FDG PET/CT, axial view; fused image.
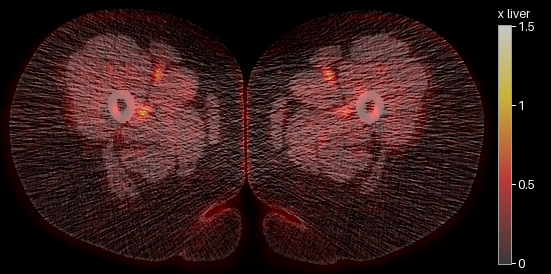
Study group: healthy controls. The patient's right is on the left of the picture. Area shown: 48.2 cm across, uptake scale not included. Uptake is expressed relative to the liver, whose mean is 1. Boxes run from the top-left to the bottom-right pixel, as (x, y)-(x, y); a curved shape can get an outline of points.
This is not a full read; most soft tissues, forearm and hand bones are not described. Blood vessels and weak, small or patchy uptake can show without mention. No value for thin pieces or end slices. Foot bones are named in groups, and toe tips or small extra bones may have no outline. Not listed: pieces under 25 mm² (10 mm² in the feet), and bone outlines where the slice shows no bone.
Thigh level.
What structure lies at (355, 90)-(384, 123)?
Left femur, about 0.3 x liver.
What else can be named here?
Right femur: (107, 89)-(135, 123); about 0.3 x liver